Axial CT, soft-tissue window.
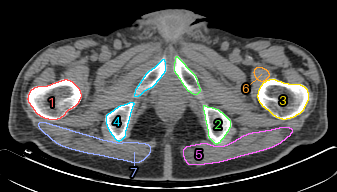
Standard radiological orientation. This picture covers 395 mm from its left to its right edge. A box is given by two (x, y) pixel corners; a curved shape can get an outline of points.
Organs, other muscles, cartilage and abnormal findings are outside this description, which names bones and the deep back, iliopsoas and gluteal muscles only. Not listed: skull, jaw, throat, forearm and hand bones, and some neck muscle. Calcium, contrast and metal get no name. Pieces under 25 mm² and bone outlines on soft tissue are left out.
The slice passes through the pelvis.
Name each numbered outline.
1: right femur
2: left hip bone
3: left femur
4: right hip bone
5: left gluteus maximus
6: left iliopsoas
7: right gluteus maximus
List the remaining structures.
Right iliopsoas: (67, 62)-(86, 82)